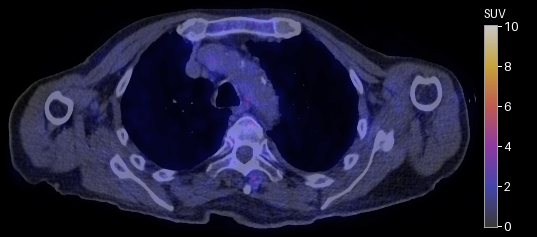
PET/CT with FDG, axial slice; PET fused with CT.
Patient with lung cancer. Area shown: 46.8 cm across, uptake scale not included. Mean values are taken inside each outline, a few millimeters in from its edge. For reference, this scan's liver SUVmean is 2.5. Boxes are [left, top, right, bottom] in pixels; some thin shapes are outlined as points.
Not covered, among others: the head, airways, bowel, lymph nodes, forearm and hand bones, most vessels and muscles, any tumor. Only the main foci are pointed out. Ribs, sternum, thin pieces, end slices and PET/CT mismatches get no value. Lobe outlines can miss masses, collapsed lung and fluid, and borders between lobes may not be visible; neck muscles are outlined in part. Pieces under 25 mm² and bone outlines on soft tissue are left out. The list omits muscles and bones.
Chest.
Left lower lobe: [282, 153, 340, 170]. Left upper lobe [253, 34, 356, 155]: SUVmean 0.4, well below the liver. Right upper lobe, [122, 34, 230, 169], SUVmean 0.6, well below the liver. Aorta [225, 57, 273, 113]: SUVmean 1.6, below the liver.